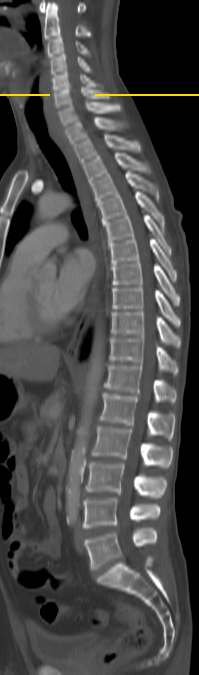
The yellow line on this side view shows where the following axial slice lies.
The line crosses the C6 vertebral body.
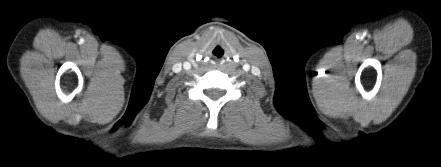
Axial CT, soft-tissue window.
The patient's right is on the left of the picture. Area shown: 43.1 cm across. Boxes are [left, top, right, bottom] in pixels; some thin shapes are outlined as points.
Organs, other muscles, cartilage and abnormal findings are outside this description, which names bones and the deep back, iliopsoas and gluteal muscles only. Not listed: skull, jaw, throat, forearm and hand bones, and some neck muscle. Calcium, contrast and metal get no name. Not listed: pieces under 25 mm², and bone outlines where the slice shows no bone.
C6 vertebra at outline 210,71 219,71 228,78 235,76 235,80 230,82 233,85 244,82 236,88 239,97 225,101 219,108 215,127 208,126 211,117 208,105 201,98 190,97 191,88 196,87 186,84 198,84 196,75 202,76. Left humerus at [355, 58, 381, 100]. Right humerus at [55, 62, 82, 103]. Left deep back muscles (part) at [223, 110, 239, 129]. Right deep back muscles (part) at [180, 107, 202, 126].